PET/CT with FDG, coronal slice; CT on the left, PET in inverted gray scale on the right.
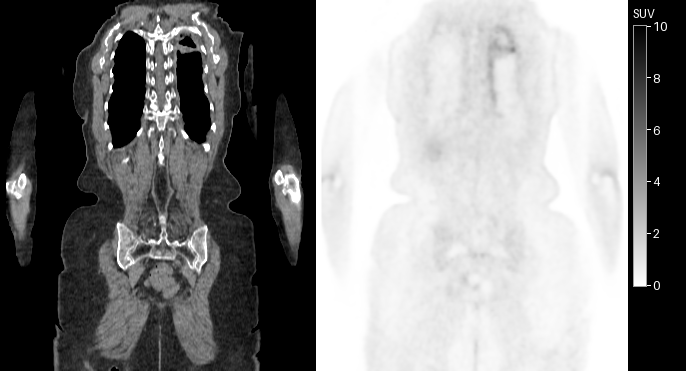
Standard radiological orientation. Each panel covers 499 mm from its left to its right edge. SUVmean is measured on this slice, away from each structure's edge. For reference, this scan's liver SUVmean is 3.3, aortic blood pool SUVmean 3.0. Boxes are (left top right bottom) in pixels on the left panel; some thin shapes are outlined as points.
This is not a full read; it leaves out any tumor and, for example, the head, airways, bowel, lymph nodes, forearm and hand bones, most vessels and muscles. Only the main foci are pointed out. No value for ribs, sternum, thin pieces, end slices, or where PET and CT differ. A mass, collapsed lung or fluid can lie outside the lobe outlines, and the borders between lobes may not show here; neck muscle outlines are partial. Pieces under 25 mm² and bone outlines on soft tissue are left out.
The plane lies in the back part of the trunk.
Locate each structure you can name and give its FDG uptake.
Left lower lobe, (176 40 209 141), SUVmean 1.0, well below the liver. Right lower lobe, (108 35 144 145), SUVmean 0.8, well below the liver. Left upper lobe at (181 35 196 48). The right upper lobe is at (126 32 138 38). Left deep back muscles (164 130 199 238) and (160 14 173 31): SUVmean 1.0. Right deep back muscles (117 132 159 236) and (143 14 155 32): SUVmean 1.0. Left gluteus maximus, (174 244 220 361), SUVmean 0.8. The right gluteus maximus is at (97 241 146 356), SUVmean 0.8. Left gluteus medius at (210 237 212 240). Right gluteus medius at (112 232 117 247). The left ilium is at (190 225 206 272), SUVmean 1.3. Right ilium, (116 223 132 268), SUVmean 1.4. The sacrum is at (129 230 195 268), SUVmean 0.9. The left humerus is at (275 171 284 187), SUVmean 0.5. Right humerus (16 174 25 192): SUVmean 0.5. The left scapula is at outline 193,14 196,14 196,18 199,22 206,26 207,31 212,37 212,52 214,55 218,56 215,64 210,50 211,39 208,36 204,26 197,24 196,21 193,20. Right scapula at (105 23 118 52) and (99 56 103 66). Vertebrae (parts of 10 levels) at (154 25 162 32) and (143 33 171 43) and (150 44 153 54) and (163 44 166 54) and (150 62 153 69) and (164 63 166 69) and (151 77 154 85) and (165 77 167 83) and (149 91 156 110) and (165 91 170 108) and (144 109 177 129) and (147 128 151 134) and (158 137 162 150) and (158 153 162 163) and (160 216 164 222). Right ribs at (138 30 143 34) and (115 33 121 41) and (146 44 149 52) and (110 53 113 59) and (146 58 149 68) and (110 70 112 76) and (146 72 149 83) and (109 86 111 92) and (146 88 149 97) and (104 102 107 110) and (143 105 147 113) and (104 123 107 129) and (137 128 141 134) and (108 144 111 148) and (122 158 127 161). Left ribs: (171 28 179 36) and (188 28 199 34) and (167 42 171 52) and (201 46 205 54) and (167 56 171 68) and (205 67 207 73) and (169 72 172 82) and (205 86 207 92) and (171 90 174 96) and (210 104 212 112) and (174 105 178 113) and (211 125 214 131) and (182 130 187 138) and (204 144 209 150).